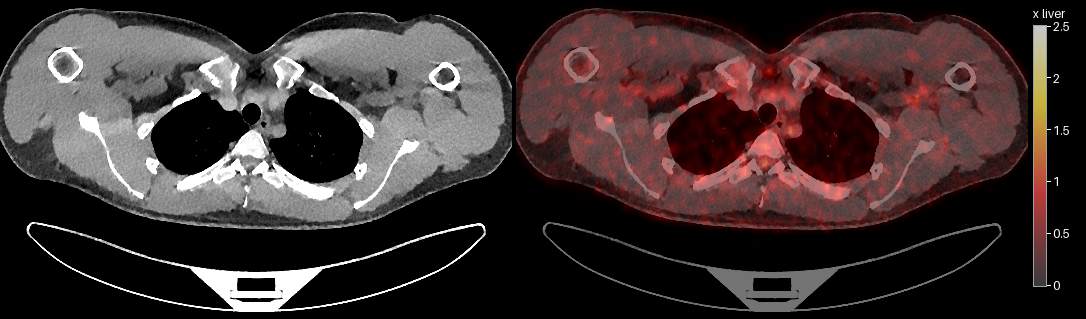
[18F]FDG PET/CT, transverse slice; CT on the left, PET fused with CT on the right.
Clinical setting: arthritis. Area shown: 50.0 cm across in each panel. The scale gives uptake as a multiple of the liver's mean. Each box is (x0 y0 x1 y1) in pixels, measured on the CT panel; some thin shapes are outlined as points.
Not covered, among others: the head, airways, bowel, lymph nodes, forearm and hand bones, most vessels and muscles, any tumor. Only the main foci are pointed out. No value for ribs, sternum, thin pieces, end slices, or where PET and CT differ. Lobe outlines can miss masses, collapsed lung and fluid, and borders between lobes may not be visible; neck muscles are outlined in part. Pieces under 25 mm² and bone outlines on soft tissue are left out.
Thoracic level.
[{"structure": "left upper lobe", "location": "(270 89 363 184)", "uptake": "mean uptake 0.3 times the liver's"}, {"structure": "right upper lobe", "location": "(150 93 248 174)", "uptake": "mean uptake 0.3 times the liver's"}, {"structure": "left deep back muscles", "location": "(251 181 285 208)", "uptake": "mean uptake 0.3 times the liver's"}, {"structure": "right deep back muscles", "location": "(206 178 242 205)", "uptake": "mean uptake 0.3 times the liver's"}, {"structure": "left clavicle", "location": "(275 57 301 87)", "uptake": "mean uptake 0.5 times the liver's"}, {"structure": "right clavicle", "location": "(202 57 238 88)", "uptake": "mean uptake 0.7 times the liver's"}, {"structure": "left humerus", "location": "(430 62 460 88)", "uptake": "mean uptake 0.2 times the liver's"}, {"structure": "right humerus", "location": "(47 46 82 81)", "uptake": "mean uptake 0.4 times the liver's"}, {"structure": "left scapula", "location": "outline 405,142 415,142 417,148 412,153 402,156 392,166 383,187 374,198 361,207 356,207 356,203 369,199 378,190"}, {"structure": "right scapula", "location": "outline 82,114 96,121 114,168 131,189 142,195 141,198 113,173 100,141 82,128", "uptake": "mean uptake 0.3 times the liver's"}, {"structure": "vertebrae (parts of two levels)", "location": "(233 131 268 156) and (213 159 246 182) and (250 160 283 187)", "uptake": "mean uptake 0.7 times the liver's"}, {"structure": "right ribs", "location": "(172 89 200 105) and (137 121 153 137) and (146 158 157 173) and outline 225,158 227,159 222,167 211,178 183,190 175,188 184,178 195,175"}, {"structure": "left ribs", "location": "(309 83 337 100) and (360 118 373 136) and (355 163 367 177) and outline 274,165 306,183 334,189 333,196 315,199 303,193 286,183"}]